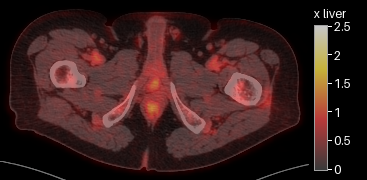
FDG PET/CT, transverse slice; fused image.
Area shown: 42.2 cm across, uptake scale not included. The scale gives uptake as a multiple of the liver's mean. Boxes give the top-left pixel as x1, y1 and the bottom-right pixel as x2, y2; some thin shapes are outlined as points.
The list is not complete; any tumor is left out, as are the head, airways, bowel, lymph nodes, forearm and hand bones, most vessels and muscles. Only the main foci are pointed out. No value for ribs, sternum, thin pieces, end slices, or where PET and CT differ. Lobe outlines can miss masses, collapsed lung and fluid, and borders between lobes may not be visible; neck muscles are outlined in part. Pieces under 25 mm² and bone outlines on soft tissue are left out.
The slice passes through the pelvis.
| Structure | Location | Uptake |
|---|---|---|
| left gluteus maximus | x1=168 y1=109 x2=268 y2=155 | mean uptake 0.2 times the liver's |
| right gluteus maximus | outline 44,97 62,100 78,117 92,127 103,130 121,127 129,131 131,138 124,145 114,149 81,138 43,117 40,104 | mean uptake 0.3 times the liver's |
| left iliopsoas | x1=221 y1=67 x2=233 y2=78 | mean uptake 0.3 times the liver's |
| right iliopsoas | x1=80 y1=64 x2=84 y2=69 | - |
| left inferior pubic (ischiopubic) ramus and ischium | outline 170,82 173,83 181,103 204,121 199,132 193,132 183,122 170,92 | mean uptake 0.4 times the liver's |
| right inferior pubic (ischiopubic) ramus and ischium | outline 135,83 128,109 119,120 107,127 102,117 122,103 | mean uptake 0.6 times the liver's |
| left femur | x1=224 y1=72 x2=261 y2=105 | mean uptake 0.5 times the liver's |
| right femur | x1=50 y1=60 x2=85 y2=87 | mean uptake 0.5 times the liver's |